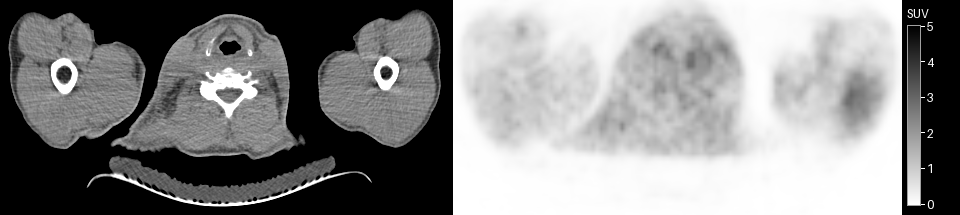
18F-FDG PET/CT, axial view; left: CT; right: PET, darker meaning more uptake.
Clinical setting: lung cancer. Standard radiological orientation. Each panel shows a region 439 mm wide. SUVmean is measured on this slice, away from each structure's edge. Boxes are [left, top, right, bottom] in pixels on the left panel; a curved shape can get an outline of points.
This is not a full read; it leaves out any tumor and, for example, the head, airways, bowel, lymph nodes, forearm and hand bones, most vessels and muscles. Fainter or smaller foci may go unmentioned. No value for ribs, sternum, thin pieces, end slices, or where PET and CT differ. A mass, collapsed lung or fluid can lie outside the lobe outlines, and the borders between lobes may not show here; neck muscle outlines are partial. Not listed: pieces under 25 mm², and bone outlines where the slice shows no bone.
The slice passes through the middle of the neck.
| Structure | Location | Uptake |
|---|---|---|
| left humerus | [374, 56, 398, 89] | SUVmean about 1.1 |
| right humerus | [51, 57, 76, 93] | SUVmean about 0.9 |
| cervical vertebra | [200, 72, 257, 116] | - |
A focus of increased uptake lies in the left arm or shoulder, at [393, 89, 405, 106]; peak SUV 3.0 in this picture.